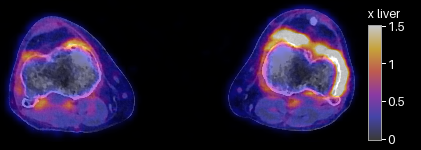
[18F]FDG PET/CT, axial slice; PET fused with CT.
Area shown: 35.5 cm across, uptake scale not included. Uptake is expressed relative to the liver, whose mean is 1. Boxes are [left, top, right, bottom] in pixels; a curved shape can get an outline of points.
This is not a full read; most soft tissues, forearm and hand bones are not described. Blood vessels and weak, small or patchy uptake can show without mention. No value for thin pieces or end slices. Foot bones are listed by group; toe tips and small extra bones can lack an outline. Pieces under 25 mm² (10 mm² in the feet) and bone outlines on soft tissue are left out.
Level of the knees.
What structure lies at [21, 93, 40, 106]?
Right fibula.
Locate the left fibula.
At [322, 95, 340, 104].
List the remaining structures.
Right tibia: [20, 42, 100, 98]; mean uptake 0.1 times the liver's outside the foci
Left tibia: [262, 39, 341, 95]; mean uptake 0.1 times the liver's away from the focus
Increased uptake at the edge of the left tibia covers [260, 27, 349, 99] (peak over 1.5 x liver, where the scale ends). There is a focus of increased uptake at the edge of the right tibia (peak uptake 1.4 times the liver's mean), at [63, 39, 91, 51]. A focus of increased uptake lies at the edge of the right tibia, at [22, 52, 40, 60]; peak uptake 1.2 times the liver's mean. Focal uptake in the right knee region, next to the right fibula, at [34, 98, 47, 108]: peak uptake 1.1 times the liver's mean. Focal uptake in the left knee region, next to the left tibia, at [261, 81, 271, 91]: peak uptake 1.0 times the liver's mean. A focus of increased uptake lies in the right knee region, next to the right tibia, at [64, 101, 71, 108]; peak uptake 1.0 times the liver's mean. A blood vessel, other physiologic uptake, inflammation or a lesion can look like this.